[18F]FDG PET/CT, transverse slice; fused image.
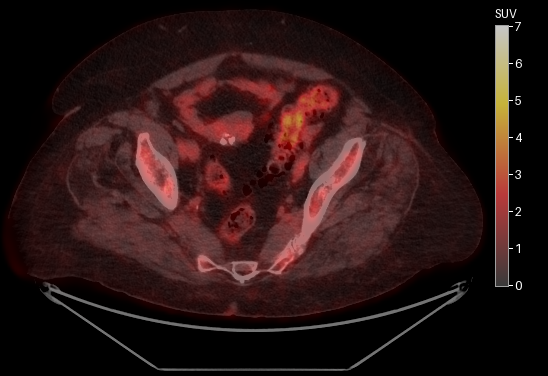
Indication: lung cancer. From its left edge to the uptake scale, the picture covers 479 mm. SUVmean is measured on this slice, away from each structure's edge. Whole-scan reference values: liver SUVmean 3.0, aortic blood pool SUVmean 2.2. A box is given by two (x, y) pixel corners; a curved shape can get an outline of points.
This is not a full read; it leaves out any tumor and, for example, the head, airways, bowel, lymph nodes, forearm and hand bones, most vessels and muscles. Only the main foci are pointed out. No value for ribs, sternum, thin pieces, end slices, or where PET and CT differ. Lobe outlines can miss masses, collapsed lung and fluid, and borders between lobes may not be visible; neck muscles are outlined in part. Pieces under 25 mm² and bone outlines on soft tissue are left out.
Pelvis.
On this slice:
Left iliac artery: (300, 152)-(308, 164)
Right iliac artery: (177, 140)-(186, 158)
Left iliac vein: (292, 159)-(304, 178)
Right iliac vein: (186, 141)-(198, 161)
Left gluteus maximus: (288, 212)-(396, 278); SUVmean about 0.7
Right gluteus maximus: (80, 206)-(198, 281); SUVmean about 0.7
Left gluteus medius: (331, 143)-(414, 222); SUVmean about 0.7
Right gluteus medius: (79, 149)-(124, 206); SUVmean about 0.6
Left gluteus minimus: outline (376, 138) (389, 140) (393, 144) (391, 150) (369, 179) (337, 198) (338, 190) (361, 168) (368, 143); SUVmean about 0.7
Right gluteus minimus: outline (118, 140) (125, 144) (129, 165) (149, 190) (153, 201) (130, 186) (110, 161) (110, 149); SUVmean about 0.6
Left iliopsoas: (308, 122)-(363, 176); SUVmean about 0.7
Right iliopsoas: (128, 116)-(177, 163); SUVmean about 0.8
Left ilium: outline (361, 137) (365, 139) (365, 145) (357, 171) (333, 194) (320, 222) (298, 255) (293, 240) (301, 231) (304, 204) (312, 185) (349, 141); SUVmean about 1.7
Right ilium: (136, 133)-(177, 209); SUVmean about 1.8
Sacrum: (197, 254)-(259, 282) and (267, 241)-(294, 273); SUVmean about 1.3